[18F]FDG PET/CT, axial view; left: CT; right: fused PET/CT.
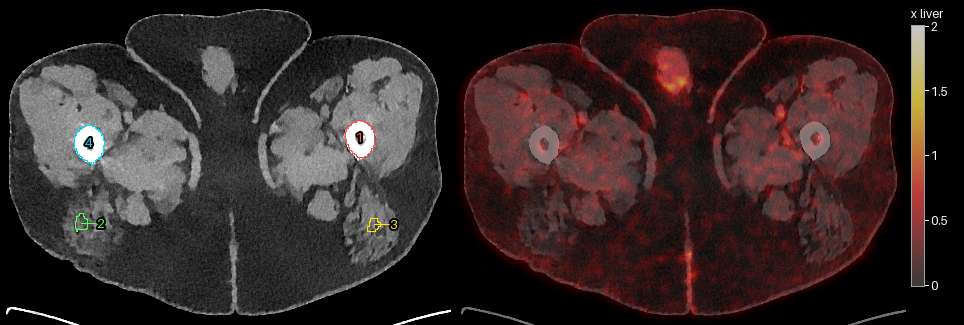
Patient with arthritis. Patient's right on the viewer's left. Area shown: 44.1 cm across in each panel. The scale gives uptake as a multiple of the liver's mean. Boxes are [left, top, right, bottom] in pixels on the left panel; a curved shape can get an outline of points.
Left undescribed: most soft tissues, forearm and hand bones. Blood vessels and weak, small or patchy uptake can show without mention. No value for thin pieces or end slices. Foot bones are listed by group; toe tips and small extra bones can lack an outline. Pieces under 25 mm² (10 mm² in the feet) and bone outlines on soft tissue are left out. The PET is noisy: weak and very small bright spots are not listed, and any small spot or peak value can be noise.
Thighs.
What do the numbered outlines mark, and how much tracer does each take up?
1: left femur, mean uptake 0.2 times the liver's
2: right gluteus maximus
3: left gluteus maximus
4: right femur, mean uptake 0.2 times the liver's